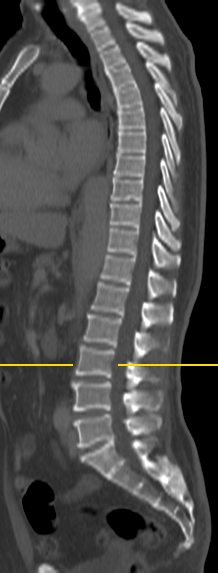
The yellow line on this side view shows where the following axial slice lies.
Level: L3.
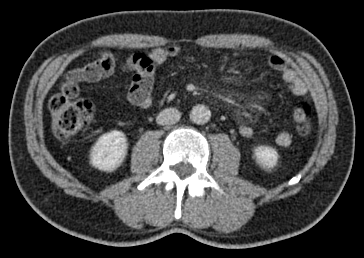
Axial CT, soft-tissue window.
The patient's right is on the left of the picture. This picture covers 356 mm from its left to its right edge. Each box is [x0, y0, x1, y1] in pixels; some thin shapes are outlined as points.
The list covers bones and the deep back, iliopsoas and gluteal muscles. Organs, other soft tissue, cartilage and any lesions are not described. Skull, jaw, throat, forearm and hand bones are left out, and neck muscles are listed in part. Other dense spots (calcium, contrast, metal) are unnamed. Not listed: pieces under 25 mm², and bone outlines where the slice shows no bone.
[{"structure": "part of L2", "location": "[188, 184, 195, 194]"}, {"structure": "L3", "location": "outline 178,129 194,130 206,140 204,169 217,184 217,188 204,186 201,194 196,194 195,184 188,182 181,193 180,217 175,216 178,187 174,180 159,180 138,188 164,163 165,140"}, {"structure": "left rib 12", "location": "[290, 175, 300, 183]"}, {"structure": "left paraspinal muscles", "location": "[184, 190, 249, 228]"}, {"structure": "right paraspinal muscles", "location": "[116, 187, 174, 225]"}, {"structure": "left psoas muscle", "location": "[210, 135, 238, 177]"}, {"structure": "right psoas muscle", "location": "[130, 132, 161, 172]"}]